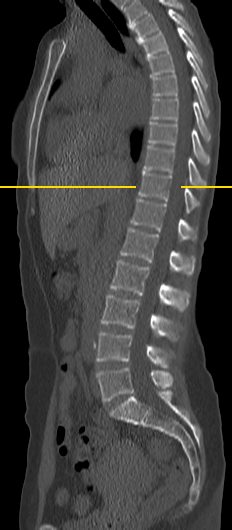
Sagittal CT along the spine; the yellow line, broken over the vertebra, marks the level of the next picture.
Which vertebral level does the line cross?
The line runs through the body of T11.
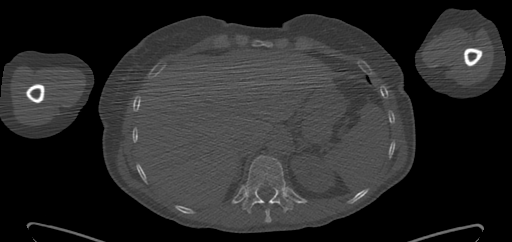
Transverse CT slice, bone window.
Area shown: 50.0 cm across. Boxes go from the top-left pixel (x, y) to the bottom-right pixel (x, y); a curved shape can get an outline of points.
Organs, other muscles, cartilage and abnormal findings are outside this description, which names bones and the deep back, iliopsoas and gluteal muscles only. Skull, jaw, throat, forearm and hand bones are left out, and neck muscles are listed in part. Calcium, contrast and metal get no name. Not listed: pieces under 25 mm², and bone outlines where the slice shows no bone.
On this slice:
Part of T10: (264, 209) to (270, 222)
T11 vertebra: (243, 155) to (293, 213)
Left 6th rib: (358, 60) to (371, 74)
Left 7th rib: (380, 86) to (387, 97)
Left 8th rib: (389, 111) to (394, 122)
Left 9th rib: (389, 141) to (394, 157)
Left 10th rib: (348, 189) to (367, 204)
Left 11th rib: (286, 187) to (306, 202)
Right 6th rib: (149, 63) to (165, 77)
Right 7th rib: (134, 97) to (139, 111)
Right 8th rib: (132, 128) to (137, 142)
Right 9th rib: (137, 165) to (146, 184)
Right 10th rib: (175, 206) to (194, 213)
Right 11th rib: (232, 186) to (246, 202)
Sternum: (254, 41) to (262, 45)
Left humerus: (463, 48) to (482, 66)
Right humerus: (26, 84) to (45, 103)
Left deep back muscles: (272, 205) to (330, 222)
Right deep back muscles: (212, 206) to (263, 224)